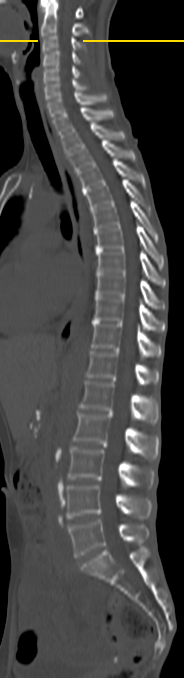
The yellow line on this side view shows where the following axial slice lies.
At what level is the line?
Level: C3.
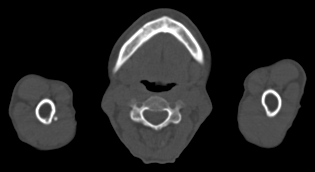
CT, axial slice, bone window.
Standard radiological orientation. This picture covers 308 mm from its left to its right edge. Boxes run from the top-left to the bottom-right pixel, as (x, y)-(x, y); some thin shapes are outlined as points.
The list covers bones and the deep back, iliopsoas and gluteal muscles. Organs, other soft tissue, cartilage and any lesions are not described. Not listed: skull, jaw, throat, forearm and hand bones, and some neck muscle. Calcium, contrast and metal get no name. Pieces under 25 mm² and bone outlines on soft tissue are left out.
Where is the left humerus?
At (261, 89)-(281, 117).
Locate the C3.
At (129, 95)-(184, 130).
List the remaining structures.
Right humerus: (35, 98)-(55, 125)